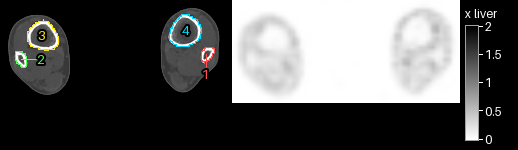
PET/CT with FDG, axial view (bone window); left: CT; right: PET, darker meaning more uptake.
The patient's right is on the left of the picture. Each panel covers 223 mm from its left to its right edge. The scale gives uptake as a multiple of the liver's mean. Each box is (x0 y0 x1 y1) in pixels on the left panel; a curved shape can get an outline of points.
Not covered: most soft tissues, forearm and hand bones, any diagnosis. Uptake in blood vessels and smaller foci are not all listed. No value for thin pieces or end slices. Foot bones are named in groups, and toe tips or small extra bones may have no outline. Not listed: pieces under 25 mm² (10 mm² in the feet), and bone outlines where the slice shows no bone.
The slice passes through the lower legs.
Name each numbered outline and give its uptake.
1: left fibula
2: right fibula
3: right tibia, mean uptake 0.1 times the liver's
4: left tibia, mean uptake 0.1 times the liver's